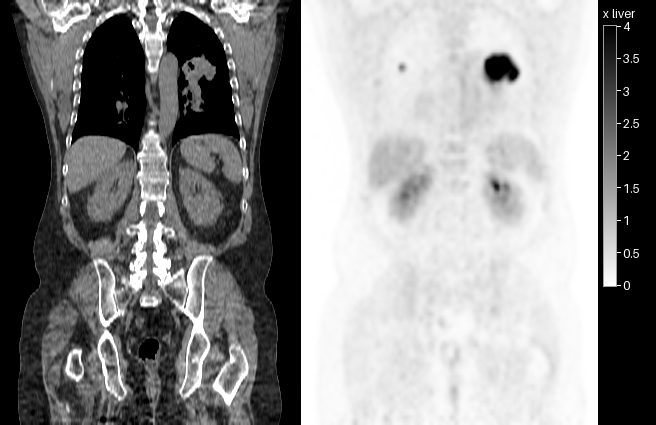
FDG PET/CT, coronal slice; left: CT; right: PET, darker meaning more uptake.
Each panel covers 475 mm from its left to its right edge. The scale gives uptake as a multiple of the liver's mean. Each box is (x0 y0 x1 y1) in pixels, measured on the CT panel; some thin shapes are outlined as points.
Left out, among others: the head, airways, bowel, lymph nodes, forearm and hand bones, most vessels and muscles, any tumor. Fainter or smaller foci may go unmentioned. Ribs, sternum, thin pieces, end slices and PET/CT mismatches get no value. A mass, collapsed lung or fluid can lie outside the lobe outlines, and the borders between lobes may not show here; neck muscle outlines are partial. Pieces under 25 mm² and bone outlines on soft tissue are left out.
The plane lies in the back part of the trunk.
Outlined structures:
- Left kidney: (179 169 221 224); mean uptake 1.2 times the liver's
- Right kidney: (88 162 132 221); mean uptake 1.4 times the liver's
- Liver: (67 137 125 193); here 1.0 times the whole liver's mean
- Left lower lobe: (173 78 238 143) and (178 75 187 90); mean uptake 0.4 times the liver's
- Right lower lobe: (72 72 145 152); mean uptake 0.4 times the liver's
- Left upper lobe: (167 12 228 83); mean uptake 0.2 times the liver's
- Right upper lobe: (79 19 144 111); mean uptake 0.3 times the liver's
- Spleen: (180 134 241 183); mean uptake 0.8 times the liver's
- Aorta: (159 53 177 136); mean uptake 0.8 times the liver's
- Left gluteus maximus: (242 322 254 352)
- Right gluteus maximus: (44 303 73 386); mean uptake 0.3 times the liver's
- Left gluteus medius: (206 266 247 343); mean uptake 0.3 times the liver's
- Right gluteus medius: (70 262 96 318); mean uptake 0.3 times the liver's
- Left gluteus minimus: (210 328 213 333)
- Left psoas: (168 194 181 230)
- Right psoas: (124 191 137 224)
- Left ilium and ischium: (179 256 212 399); mean uptake 0.4 times the liver's
- Right hip bone: (93 259 126 399); mean uptake 0.5 times the liver's
- Sacrum: (158 269 187 311) and (114 275 141 315) and (140 294 161 305); mean uptake 0.4 times the liver's
- Left clavicle: (200 0 205 2)
- Right clavicle: (86 0 98 5)
- Left femur: (214 344 248 405); mean uptake 0.2 times the liver's
- Right femur: (66 350 82 380)
- Left humerus: (233 0 258 8); mean uptake 0.1 times the liver's
- Right humerus: (41 0 68 15); mean uptake 0.3 times the liver's
- Left scapula: (211 0 249 24); mean uptake 0.4 times the liver's
- Right scapula: (53 0 90 33); mean uptake 0.5 times the liver's
- Vertebrae (parts of 14 levels): (138 0 147 8) and (154 0 161 8) and (132 3 145 18) and (156 3 171 18) and (140 16 162 36) and (145 37 161 52) and (147 53 161 68) and (151 69 154 71) and (146 131 156 136) and (142 141 162 155) and (140 156 167 174) and (140 178 168 199) and (140 200 145 215) and (157 200 164 215) and (127 222 146 249) and (154 222 173 252) and (131 244 145 271) and (153 244 166 268) and (167 259 170 268) and (129 262 133 271) and (134 269 146 280) and (153 269 166 277); mean uptake 0.6 times the liver's
- Right ribs: outline 119,6 129,6 129,8 127,8 126,11 113,11 109,18 105,18 104,21 99,21 98,24 96,24 99,16 104,16 105,12 112,12 113,9 118,9 and (132 19 139 27) and (83 31 90 40) and (139 31 142 43) and (76 50 82 58) and (75 66 81 74) and (73 81 79 90) and (74 97 79 105) and (71 112 76 124) and (66 137 71 146) and (63 166 66 174) and (62 197 66 205)
- Left ribs: outline 173,3 180,3 181,6 188,6 189,9 195,9 196,12 203,12 203,15 207,16 209,21 203,21 203,19 198,18 197,15 193,15 192,11 181,11 180,8 173,8 and (163 19 172 24) and (215 28 223 36) and (162 31 166 43) and (224 44 231 52) and (228 59 234 71) and (230 78 237 86) and (232 97 238 105) and (236 116 240 124) and (240 137 245 149) and (243 169 248 177) and (243 200 246 211)
Increased uptake in or close to the left kidney lies at (190 178 199 193) and (203 184 206 190); highest among them: peak uptake 3.7 times the liver's mean. Increased uptake in or close to the right kidney lies at (100 191 107 199) and (112 187 115 190); brightest of these: peak uptake 2.5 times the liver's mean.
An area of increased uptake lies in the left lung field, in or next to the left upper lobe, covering (182 53 218 86); peak over 4 x liver, where the scale ends.